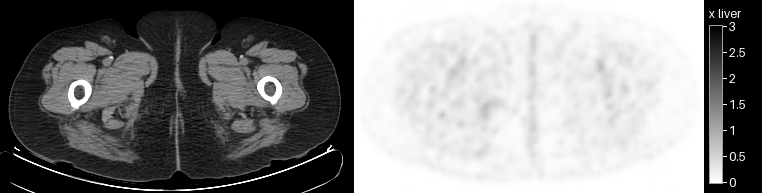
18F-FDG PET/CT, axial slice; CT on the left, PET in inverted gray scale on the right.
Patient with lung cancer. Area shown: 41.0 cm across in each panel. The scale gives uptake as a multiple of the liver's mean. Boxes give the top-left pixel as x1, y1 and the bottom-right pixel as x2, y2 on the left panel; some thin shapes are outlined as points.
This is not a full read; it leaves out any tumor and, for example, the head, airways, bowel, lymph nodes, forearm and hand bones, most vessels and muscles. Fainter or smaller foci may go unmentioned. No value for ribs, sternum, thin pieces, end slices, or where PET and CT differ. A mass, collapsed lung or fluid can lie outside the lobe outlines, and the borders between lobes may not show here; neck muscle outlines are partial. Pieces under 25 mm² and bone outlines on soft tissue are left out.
Upper thighs.
Left gluteus maximus, x1=244 y1=117 x2=283 y2=149, mean uptake 0.2 times the liver's. Right gluteus maximus, x1=64 y1=121 x2=129 y2=159, mean uptake 0.2 times the liver's. The left femur is at x1=257 y1=76 x2=281 y2=103, mean uptake 0.3 times the liver's. Right femur, x1=68 y1=79 x2=91 y2=108, mean uptake 0.3 times the liver's.